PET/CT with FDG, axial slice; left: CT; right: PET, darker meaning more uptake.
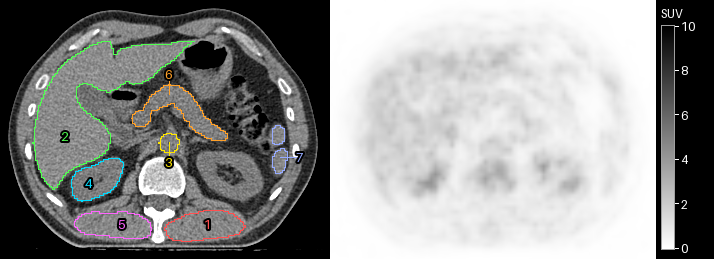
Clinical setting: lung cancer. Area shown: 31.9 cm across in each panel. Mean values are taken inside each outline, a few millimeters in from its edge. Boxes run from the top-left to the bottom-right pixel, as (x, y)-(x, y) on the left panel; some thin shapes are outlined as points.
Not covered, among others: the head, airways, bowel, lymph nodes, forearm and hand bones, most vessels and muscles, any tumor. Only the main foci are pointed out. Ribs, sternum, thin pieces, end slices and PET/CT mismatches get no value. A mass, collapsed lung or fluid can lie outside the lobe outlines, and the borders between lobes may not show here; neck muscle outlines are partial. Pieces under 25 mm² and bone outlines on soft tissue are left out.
Abdominal level.
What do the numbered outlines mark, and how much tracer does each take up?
1: left deep back muscles, SUVmean 0.8
2: liver, SUVmean 1.7
3: aorta, SUVmean 1.6
4: right kidney, SUVmean 2.5
5: right deep back muscles, SUVmean 0.7
6: pancreas, SUVmean 1.3
7: spleen
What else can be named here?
Left adrenal gland: (191, 136)-(205, 141)
Gallbladder: (77, 84)-(110, 115); SUVmean 1.2
Left kidney: (197, 151)-(262, 200); SUVmean 1.8
Stomach: (178, 39)-(231, 98); SUVmean 0.9
Inferior vena cava: (132, 133)-(145, 143)
Portal and splenic vein: (172, 108)-(182, 117)
Left psoas: (189, 178)-(199, 198)
Right psoas: (124, 173)-(134, 195)
Vertebra: (138, 158)-(184, 197) and (144, 209)-(172, 242); SUVmean 2.3
Right ribs: (37, 74)-(48, 87) and (29, 104)-(34, 115) and (26, 144)-(30, 158) and (47, 193)-(60, 204)
Left ribs: (278, 79)-(290, 93) and (288, 108)-(293, 118) and (294, 144)-(297, 157) and (271, 187)-(280, 198)